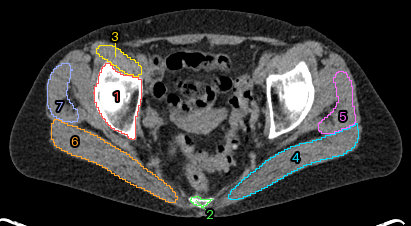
Axial CT, soft-tissue window.
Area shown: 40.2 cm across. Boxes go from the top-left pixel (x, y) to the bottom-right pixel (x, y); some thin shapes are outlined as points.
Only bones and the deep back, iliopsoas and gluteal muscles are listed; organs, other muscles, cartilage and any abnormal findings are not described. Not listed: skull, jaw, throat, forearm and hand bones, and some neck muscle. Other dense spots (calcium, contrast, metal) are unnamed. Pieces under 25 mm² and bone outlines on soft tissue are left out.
Pelvis.
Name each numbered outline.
1: right ilium and acetabulum
2: coccyx or lowest sacrum
3: right iliopsoas
4: left gluteus maximus
5: left gluteus medius
6: right gluteus maximus
7: right gluteus medius
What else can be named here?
Left ilium and acetabulum: (267, 62) to (314, 138)
Left gluteus minimus: (302, 69) to (331, 125)
Right gluteus minimus: (73, 66) to (101, 122)
Left iliopsoas: (267, 45) to (315, 71)